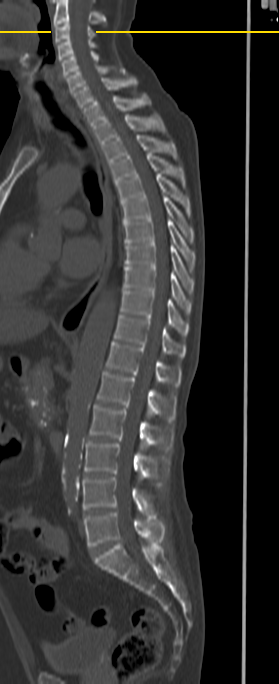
The yellow line on this side view shows where the following axial slice lies.
The line crosses the C3 vertebral body.
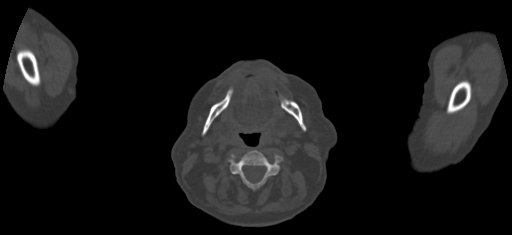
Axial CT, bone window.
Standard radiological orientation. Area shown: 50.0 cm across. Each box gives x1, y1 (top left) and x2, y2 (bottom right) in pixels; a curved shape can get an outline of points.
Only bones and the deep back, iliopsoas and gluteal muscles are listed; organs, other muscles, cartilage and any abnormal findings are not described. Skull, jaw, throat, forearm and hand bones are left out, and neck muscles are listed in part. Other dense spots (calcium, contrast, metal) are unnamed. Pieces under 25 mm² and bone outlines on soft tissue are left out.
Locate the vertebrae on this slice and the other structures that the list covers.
| Structure | Location |
|---|---|
| C3 | x1=229 y1=151 x2=282 y2=189 |
| left humerus | x1=447 y1=80 x2=471 y2=114 |
| right humerus | x1=17 y1=47 x2=40 y2=86 |